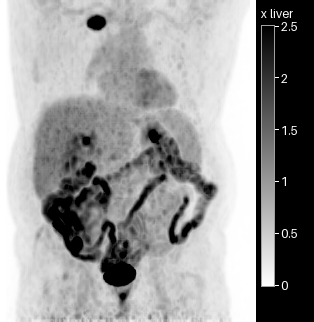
FDG PET of the trunk, maximum intensity projection, anterior view, from the shoulders to the upper thighs; darker means more uptake.
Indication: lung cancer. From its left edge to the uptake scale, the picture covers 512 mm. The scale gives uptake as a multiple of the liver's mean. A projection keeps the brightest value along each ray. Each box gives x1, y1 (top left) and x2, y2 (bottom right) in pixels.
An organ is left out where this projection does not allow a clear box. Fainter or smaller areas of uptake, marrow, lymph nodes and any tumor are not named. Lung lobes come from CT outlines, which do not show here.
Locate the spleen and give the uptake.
At x1=146 y1=106 x2=199 y2=182; projected value about 0.9 x the liver's mean.
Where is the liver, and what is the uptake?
At x1=31 y1=96 x2=143 y2=202; projected value about 1.2 x the liver's mean.
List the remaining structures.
Heart: x1=93 y1=59 x2=177 y2=115; peak uptake 1.6 times the liver's mean
Urinary bladder: x1=100 y1=249 x2=137 y2=287; peak above 2.5 times the liver's mean, the top of the scale
Left kidney: x1=137 y1=116 x2=177 y2=182; peak above 2.5 times the liver's mean, the top of the scale
Right kidney: x1=54 y1=121 x2=100 y2=190; peak above 2.5 times the liver's mean, the top of the scale
A focus of increased uptake lies in the right lung field, in or next to the right upper lobe, at x1=86 y1=14 x2=107 y2=29; peak above 2.5 times the liver's mean, the top of the scale.
Further increased uptake at x1=91 y1=176 x2=111 y2=205, x1=101 y1=219 x2=117 y2=255, x1=129 y1=184 x2=154 y2=217 and x1=168 y1=211 x2=180 y2=244 (highest among them: peak above 2.5 times the liver's mean, the top of the scale) lies outside the named organs, though on this projection it may overlap them. There is also increased uptake at x1=47 y1=179 x2=96 y2=260 and x1=81 y1=161 x2=96 y2=180 on this projection (highest among them: peak above 2.5 times the liver's mean, the top of the scale).